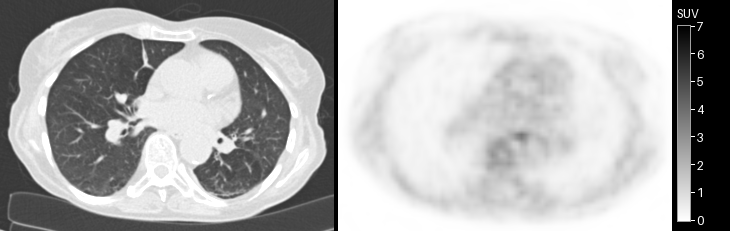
[18F]FDG PET/CT, transverse slice (lung window); CT on the left, PET in inverted gray scale on the right.
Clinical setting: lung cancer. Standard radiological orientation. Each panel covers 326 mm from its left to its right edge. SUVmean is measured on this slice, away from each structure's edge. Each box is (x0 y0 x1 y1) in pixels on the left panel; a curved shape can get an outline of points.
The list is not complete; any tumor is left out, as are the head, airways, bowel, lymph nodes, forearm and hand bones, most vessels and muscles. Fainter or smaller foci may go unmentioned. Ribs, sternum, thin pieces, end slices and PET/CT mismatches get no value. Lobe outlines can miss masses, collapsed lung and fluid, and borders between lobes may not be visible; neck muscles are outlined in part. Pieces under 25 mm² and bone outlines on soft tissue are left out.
The slice passes through the chest.
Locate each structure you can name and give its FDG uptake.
Left lower lobe (193 145 269 198): SUVmean 0.5. The right lower lobe is at (45 88 155 196), SUVmean 0.4. The right middle lobe is at (51 52 150 117), SUVmean 0.3. The left upper lobe is at (199 40 290 173), SUVmean 0.4. The right upper lobe is at (82 34 184 74), SUVmean 0.4. Left atrium (156 98 210 130): SUVmean 1.5. The right atrium is at (153 72 158 81). Aorta (160 58 199 94) and (180 134 210 164): SUVmean 1.5. The junction of the right ventricular outflow tract and the main pulmonary artery is at (200 55 232 90). Left deep back muscles, (168 191 204 211), SUVmean 1.1. The right deep back muscles are at (127 191 159 208), SUVmean 1.4. The left scapula is at (277 150 308 186). Right scapula: (31 141 37 148). Sternum at (152 28 191 40). Vertebrae (parts of two levels), (131 136 190 196) and (158 190 165 201), SUVmean 2.2. Right ribs: (71 42 92 56) and (45 74 56 87) and (39 97 46 114) and (42 134 53 167) and (127 185 133 195) and (71 186 113 204). Left ribs: (265 69 283 87) and (290 103 296 117) and (287 129 295 151) and outline 180,164 201,191 211,199 224,204 213,205 197,201 178,171 and (248 166 280 201).